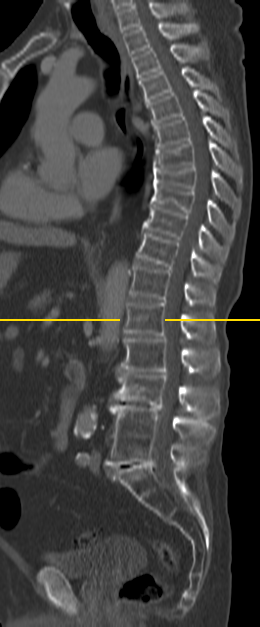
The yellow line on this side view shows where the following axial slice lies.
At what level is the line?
The line runs through the body of L1.
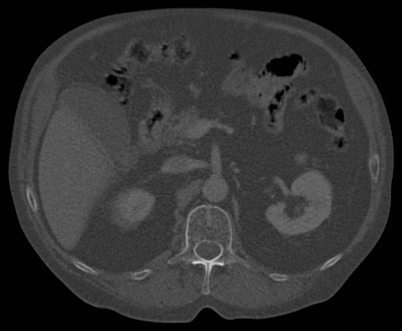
Transverse CT slice, bone window.
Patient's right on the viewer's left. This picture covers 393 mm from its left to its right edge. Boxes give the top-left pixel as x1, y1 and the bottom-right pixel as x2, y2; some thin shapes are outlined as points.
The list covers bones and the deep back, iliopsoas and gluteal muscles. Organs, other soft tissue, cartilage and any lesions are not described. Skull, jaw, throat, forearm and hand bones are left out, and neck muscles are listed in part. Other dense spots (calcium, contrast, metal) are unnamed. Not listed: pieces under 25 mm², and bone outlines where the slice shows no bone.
On this slice:
- L1 vertebra: outline 199,205 215,205 226,211 231,222 231,251 243,261 213,264 209,272 208,294 201,292 205,275 203,264 188,260 169,261 184,249 187,218
- Left 10th rib: x1=369 y1=155 x2=378 y2=180
- Left 11th rib: x1=321 y1=253 x2=341 y2=269
- Left 12th rib: x1=270 y1=273 x2=288 y2=280
- Right 10th rib: x1=27 y1=185 x2=35 y2=210
- Right 11th rib: x1=72 y1=259 x2=95 y2=272
- Right 12th rib: x1=132 y1=270 x2=149 y2=278
- Left deep back muscles: x1=213 y1=267 x2=294 y2=304
- Right deep back muscles: x1=119 y1=268 x2=200 y2=304